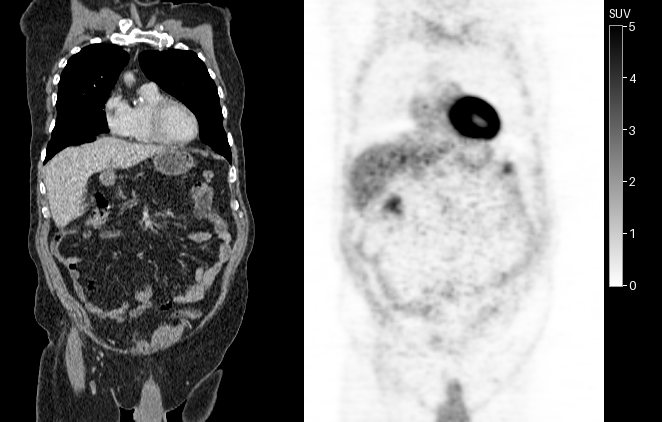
18F-FDG PET/CT, coronal slice; CT on the left, PET in inverted gray scale on the right.
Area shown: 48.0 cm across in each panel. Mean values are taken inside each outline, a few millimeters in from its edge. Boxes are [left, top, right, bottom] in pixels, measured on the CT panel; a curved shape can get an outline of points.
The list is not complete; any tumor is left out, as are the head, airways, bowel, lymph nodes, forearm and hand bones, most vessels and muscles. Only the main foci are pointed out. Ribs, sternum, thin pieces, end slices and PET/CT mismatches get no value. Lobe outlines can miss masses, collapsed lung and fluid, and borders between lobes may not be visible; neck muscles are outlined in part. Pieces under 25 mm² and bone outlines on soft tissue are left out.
The plane lies in the front part of the trunk.
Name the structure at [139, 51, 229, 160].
Upper lobe of the left lung, mean SUV 0.3, well below the liver.
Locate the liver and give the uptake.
At [45, 137, 164, 226]; mean SUV 2.1.
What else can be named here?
Pancreas: [137, 174, 140, 177]
Right ventricle: [127, 86, 162, 142]; mean SUV 1.9, similar to the liver
Upper lobe of the right lung: [58, 43, 126, 89]; mean SUV 0.3, well below the liver
Stomach with its contents: [153, 148, 193, 175] and [103, 174, 115, 185]; mean SUV 1.4, below the liver
Pulmonary artery: [143, 83, 156, 87]
Right clavicle: [120, 21, 131, 33]
Right ribs: [110, 34, 117, 42] and [91, 38, 99, 42] and [71, 47, 79, 53] and [59, 58, 65, 67] and [53, 75, 58, 83] and [52, 94, 56, 104] and [49, 120, 54, 132] and [41, 150, 45, 160] and [40, 184, 44, 192] and [43, 206, 45, 211]
Aorta: [124, 73, 133, 85]
Heart muscle: [148, 98, 199, 145]; above the display maximum of SUV 5
Left ribs: [168, 38, 172, 46] and [176, 43, 187, 50] and [198, 53, 203, 61] and [208, 69, 214, 78] and [218, 86, 222, 97] and [223, 107, 226, 117] and [228, 133, 231, 145] and [230, 167, 234, 179]
Right atrium: [103, 88, 128, 136]; mean SUV 1.5, below the liver
Left ventricle: [163, 105, 193, 140]; above the display maximum of SUV 5
Sternum: [126, 28, 160, 46]
Lower lobe of the right lung: outline 61,146 64,147 56,151 46,162 44,162 47,153 47,148 60,148 and [71, 137, 94, 143]
Middle lobe of the right lung: [48, 86, 109, 147]; mean SUV 0.3, well below the liver
There is increased uptake at [88, 203, 90, 205] (SUV up to 4.3 here).